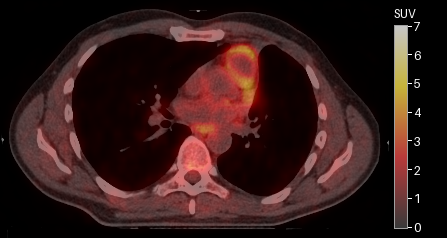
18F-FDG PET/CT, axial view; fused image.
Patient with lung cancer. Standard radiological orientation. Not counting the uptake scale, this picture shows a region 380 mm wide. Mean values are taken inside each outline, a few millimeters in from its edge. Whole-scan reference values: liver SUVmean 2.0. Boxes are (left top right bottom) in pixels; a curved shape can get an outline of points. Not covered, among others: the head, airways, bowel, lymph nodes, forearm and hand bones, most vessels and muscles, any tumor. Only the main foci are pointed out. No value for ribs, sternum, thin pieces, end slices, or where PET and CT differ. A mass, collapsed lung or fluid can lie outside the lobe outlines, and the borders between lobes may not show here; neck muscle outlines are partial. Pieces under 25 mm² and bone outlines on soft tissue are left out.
Thoracic level.
[{"structure": "left lower lobe", "location": "(218 123 311 194)", "uptake": "SUVmean 0.4, well below the liver"}, {"structure": "right lower lobe", "location": "(75 117 189 190)", "uptake": "SUVmean 0.4, well below the liver"}, {"structure": "right middle lobe", "location": "(82 64 180 119)", "uptake": "SUVmean 0.3, well below the liver"}, {"structure": "left upper lobe", "location": "(249 46 317 139)", "uptake": "SUVmean 0.4, well below the liver"}, {"structure": "right upper lobe", "location": "outline 138,35 152,35 175,43 205,41 216,47 226,44 228,48 196,66 182,83 115,63 98,66 86,78 81,92 81,102 92,119 75,125 73,89 86,61 102,46", "uptake": "SUVmean 0.3, well below the liver"}, {"structure": "left atrium", "location": "(184 97 235 126)", "uptake": "SUVmean 1.8, similar to the liver"}, {"structure": "right atrium", "location": "(187 71 198 85)"}, {"structure": "aorta", "location": "(201 69 229 96) and (207 129 231 154)", "uptake": "SUVmean 1.4, below the liver"}, {"structure": "junction of the right ventricular outflow tract and the main pulmonary artery", "location": "(227 50 254 85)", "uptake": "SUVmean 1.9, similar to the liver"}, {"structure": "left deep back muscles", "location": "(196 195 243 214)", "uptake": "SUVmean 1.1"}, {"structure": "right deep back muscles", "location": "(146 194 188 213)", "uptake": "SUVmean 1.0"}, {"structure": "left scapula", "location": "outline 349,143 351,143 351,154 348,160 339,166 327,179 319,182 319,178 346,151"}, {"structure": "right scapula", "location": "outline 39,130 43,139 54,150 69,172 63,171 54,159 39,147 37,143"}, {"structure": "sternum", "location": "(182 28 213 41)"}, {"structure": "vertebrae (parts of two levels)", "location": "(157 137 227 198) and (190 200 193 213)", "uptake": "SUVmean 2.1"}, {"structure": "right ribs", "location": "(78 47 95 66) and (64 78 72 93) and (66 104 72 122) and (70 134 80 159) and (96 178 132 197)"}, {"structure": "left ribs", "location": "(307 66 319 88) and (318 104 325 119) and (316 132 325 148) and (304 154 315 174) and (211 167 216 176) and (261 189 289 203)"}]